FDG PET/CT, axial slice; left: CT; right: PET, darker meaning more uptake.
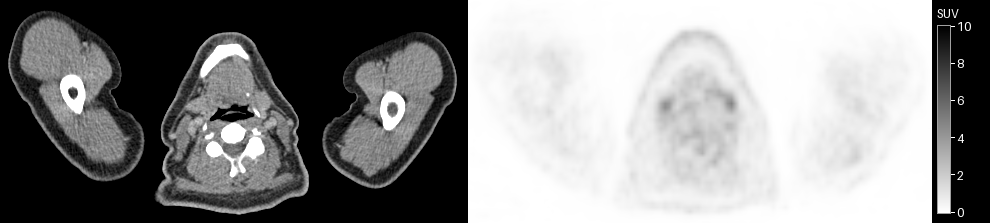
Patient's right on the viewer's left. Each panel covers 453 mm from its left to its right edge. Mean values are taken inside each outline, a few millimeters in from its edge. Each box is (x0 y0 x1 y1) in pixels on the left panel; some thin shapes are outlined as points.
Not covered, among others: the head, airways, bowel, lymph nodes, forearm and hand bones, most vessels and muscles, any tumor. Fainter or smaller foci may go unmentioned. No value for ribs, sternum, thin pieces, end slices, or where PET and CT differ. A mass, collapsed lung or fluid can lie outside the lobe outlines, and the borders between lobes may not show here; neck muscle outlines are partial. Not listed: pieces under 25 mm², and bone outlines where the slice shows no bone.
Level of the middle cervical spine.
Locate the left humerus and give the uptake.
At (380 91 404 130); SUVmean 1.1.
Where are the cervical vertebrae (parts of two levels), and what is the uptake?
At (222 123 244 142) and (252 128 259 135) and (206 133 213 138) and (243 137 262 156) and (206 142 222 155) and (239 163 244 172) and (231 165 236 176); SUVmean 2.5.
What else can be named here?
Right humerus: (61 75 85 114); SUVmean 0.5
Left deep back muscles (part): (246 166 256 178)
Focal uptake at the level of the middle of the neck, left of the midline, in front of the spine, at (253 95 266 110): peak SUV 4.8 in this picture. A focus of increased uptake lies at the level of the middle of the neck, right of the midline, in front of the spine, at (193 100 202 111); peak SUV 4.4 in this picture.